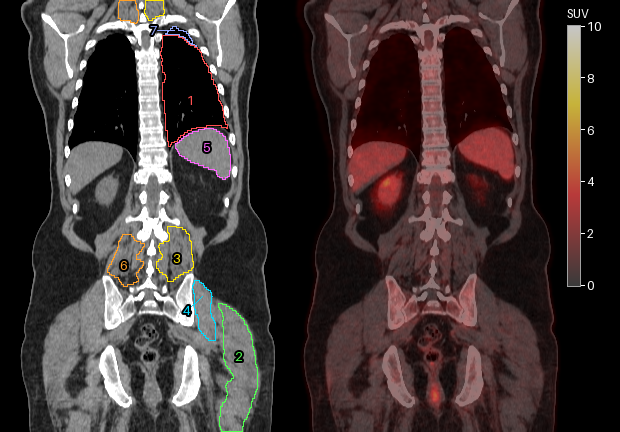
18F-FDG PET/CT, coronal slice; CT on the left, PET fused with CT on the right.
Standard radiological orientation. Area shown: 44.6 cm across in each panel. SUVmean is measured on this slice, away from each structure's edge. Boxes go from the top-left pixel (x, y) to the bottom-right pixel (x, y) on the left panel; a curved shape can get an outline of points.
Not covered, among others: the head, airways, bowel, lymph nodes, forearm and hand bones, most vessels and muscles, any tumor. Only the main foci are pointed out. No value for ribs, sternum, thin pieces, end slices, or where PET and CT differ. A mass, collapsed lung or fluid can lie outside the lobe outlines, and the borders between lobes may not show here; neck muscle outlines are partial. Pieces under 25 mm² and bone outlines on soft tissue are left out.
The plane lies in the back part of the trunk.
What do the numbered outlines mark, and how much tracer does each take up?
1: left lower lobe, SUVmean about 0.8
2: left gluteus maximus, SUVmean about 0.6
3: left deep back muscles, SUVmean about 0.7
4: left gluteus medius, SUVmean about 0.6
5: spleen, SUVmean about 2.6
6: right deep back muscles, SUVmean about 0.7
7: left upper lobe
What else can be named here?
Right kidney: (94, 177) to (117, 205); SUVmean about 3.5
Liver: (69, 142) to (122, 193); SUVmean about 2.4
Right lower lobe: (69, 66) to (136, 158); SUVmean about 0.9
Right upper lobe: (80, 33) to (133, 95); SUVmean about 0.8
Right gluteus maximus: (45, 303) to (76, 412) and (66, 413) to (87, 431); SUVmean about 0.7
Right gluteus medius: (80, 280) to (103, 331); SUVmean about 0.6
Left hip bone: (172, 346) to (199, 405); SUVmean about 1.1
Left ilium: (176, 273) to (193, 324); SUVmean about 1.6
Right hip bone: (99, 346) to (130, 407); SUVmean about 1.1
Right ilium: (103, 275) to (121, 328); SUVmean about 1.6
Sacrum: (139, 292) to (178, 321) and outline (140, 292) (143, 295) (139, 300) (133, 301) (131, 316) (121, 321) (121, 315) (118, 310) (127, 297) (136, 297); SUVmean about 1.4
Left scapula: outline (228, 0) (234, 1) (218, 26) (221, 51) (221, 60) (218, 65) (217, 56) (219, 51) (216, 24) (203, 18) (198, 18) (197, 14) (206, 19) (216, 21) (222, 16)
Right scapula: outline (43, 14) (52, 19) (59, 32) (63, 35) (74, 33) (80, 26) (83, 26) (80, 32) (68, 36) (66, 40) (66, 60) (72, 73) (71, 76) (68, 76) (65, 64) (63, 38) (43, 20)
Vertebrae (parts of 17 levels): (139, 3) to (142, 8) and (139, 14) to (145, 22) and (123, 16) to (163, 34) and (135, 33) to (143, 51) and (148, 33) to (154, 50) and (137, 51) to (157, 67) and (138, 68) to (157, 83) and (139, 84) to (157, 99) and (139, 100) to (159, 113) and (139, 114) to (161, 130) and (139, 131) to (164, 148) and (139, 149) to (166, 165) and (138, 168) to (167, 184) and (139, 191) to (145, 202) and (159, 191) to (167, 202) and outline (142, 208) (145, 208) (148, 219) (158, 219) (158, 222) (161, 219) (161, 208) (163, 208) (167, 218) (170, 220) (176, 219) (178, 223) (163, 219) (160, 224) (162, 239) (156, 237) (154, 229) (151, 228) (147, 239) (142, 240) (142, 220) (131, 219) (126, 221) (127, 217) (132, 217) (133, 219) (138, 217) and (137, 231) to (140, 239) and (164, 233) to (166, 239) and (147, 241) to (155, 254) and (147, 261) to (152, 275) and (139, 278) to (155, 288); SUVmean about 1.5
Right ribs: (97, 21) to (123, 32) and (128, 37) to (135, 43) and (85, 40) to (94, 50) and (135, 49) to (138, 57) and (79, 61) to (84, 69) and (75, 80) to (81, 90) and (72, 98) to (77, 107) and (68, 121) to (72, 130) and (65, 147) to (68, 156) and (134, 173) to (138, 183) and (65, 175) to (69, 186) and (73, 205) to (75, 212)
Left ribs: (164, 16) to (185, 23) and (189, 30) to (198, 36) and (156, 33) to (161, 41) and (201, 47) to (208, 55) and (156, 49) to (158, 57) and (210, 65) to (215, 74) and (218, 84) to (222, 95) and (223, 107) to (227, 116) and (230, 135) to (234, 144) and (233, 168) to (236, 176) and (167, 173) to (171, 181) and (225, 198) to (227, 205)
Increased uptake in or close to the right kidney lies at (100, 178) to (106, 186); peak SUV 5.0 in this picture.
Further areas of uptake in the abdomen or pelvis: (150, 392) to (153, 400); peak SUV 4.4 in this picture.